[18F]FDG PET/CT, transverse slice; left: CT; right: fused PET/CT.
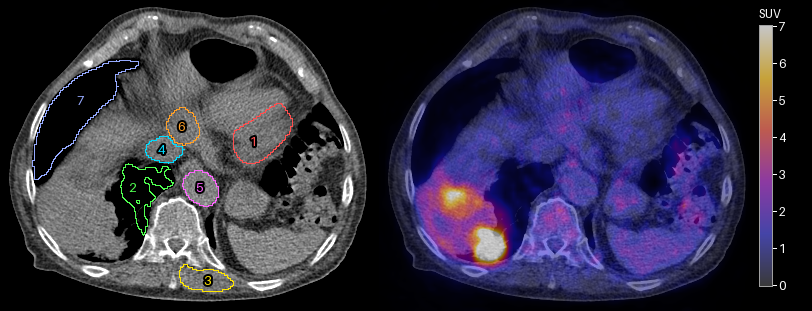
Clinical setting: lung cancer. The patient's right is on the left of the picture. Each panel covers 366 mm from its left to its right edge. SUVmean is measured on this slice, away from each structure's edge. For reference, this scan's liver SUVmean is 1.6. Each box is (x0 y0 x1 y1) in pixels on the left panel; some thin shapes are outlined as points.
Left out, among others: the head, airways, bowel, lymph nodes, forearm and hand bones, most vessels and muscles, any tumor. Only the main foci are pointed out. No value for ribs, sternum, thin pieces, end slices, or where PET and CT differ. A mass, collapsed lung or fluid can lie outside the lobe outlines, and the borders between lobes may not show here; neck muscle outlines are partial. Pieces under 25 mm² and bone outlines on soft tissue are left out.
Lower chest and upper abdomen.
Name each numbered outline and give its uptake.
1: myocardium, SUVmean about 1.0, below the liver
2: right lower lobe, SUVmean about 0.6, well below the liver
3: left deep back muscles, SUVmean about 0.8
4: inferior vena cava, SUVmean about 1.4, similar to the liver
5: aorta, SUVmean about 1.5, similar to the liver
6: right atrium, SUVmean about 1.9, above the liver
7: right middle lobe, SUVmean about 0.3, well below the liver
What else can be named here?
Liver: (65 116 139 172) and (171 56 204 94)
Left lower lobe: (206 217 213 240)
Left upper lobe: outline 317,106 324,107 332,116 341,139 329,126 318,120 310,119
Spleen: (226 223 324 272); SUVmean about 1.8, similar to the liver
Stomach: (189 38 256 83) and (225 183 268 217); SUVmean about 0.9, below the liver
Right ventricle: (194 86 279 131); SUVmean about 1.2, below the liver
Right deep back muscles: (119 263 168 285); SUVmean about 0.8
Vertebrae (parts of two levels): (146 198 204 266) and (169 277 175 288); SUVmean about 2.0
Right ribs: (29 104 45 139) and (26 170 35 203) and (39 227 65 260) and (134 234 151 259) and (83 266 108 276)
Left ribs: (340 126 350 152) and (342 176 352 205) and (311 235 335 263) and (201 237 224 269) and (248 280 279 289)
A focus of increased uptake lies in the lower chest or upper abdomen, right of the midline, at (91 223 129 264); peak over SUV 7, where the scale ends. A focus of increased uptake lies in the lower chest or upper abdomen, right of the midline, at (61 185 102 216); peak over SUV 7, where the scale ends.